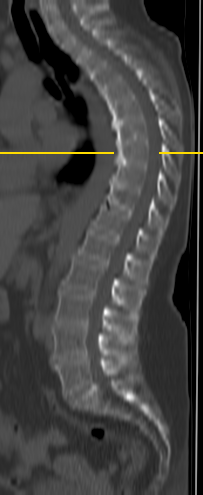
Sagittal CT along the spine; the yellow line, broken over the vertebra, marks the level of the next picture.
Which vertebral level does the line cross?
The line crosses the T9 vertebral body.
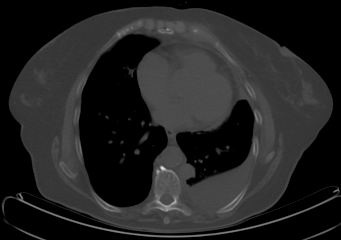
CT, axial slice, bone window.
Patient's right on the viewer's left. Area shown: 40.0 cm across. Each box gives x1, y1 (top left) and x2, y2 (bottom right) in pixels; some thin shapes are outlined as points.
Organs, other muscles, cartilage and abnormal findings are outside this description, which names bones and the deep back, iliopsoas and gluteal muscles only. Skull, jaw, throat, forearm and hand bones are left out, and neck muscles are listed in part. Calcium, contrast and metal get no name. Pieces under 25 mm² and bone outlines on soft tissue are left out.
[{"structure": "part of T8", "location": "x1=164 y1=217 x2=168 y2=223"}, {"structure": "T9 vertebra", "location": "x1=142 y1=170 x2=190 y2=215"}, {"structure": "left 5th rib", "location": "x1=217 y1=44 x2=236 y2=65"}, {"structure": "left 6th rib", "location": "x1=246 y1=84 x2=255 y2=98"}, {"structure": "left 7th rib", "location": "x1=254 y1=110 x2=261 y2=124"}, {"structure": "left 8th rib", "location": "x1=253 y1=139 x2=257 y2=158"}, {"structure": "left 9th rib", "location": "x1=216 y1=190 x2=245 y2=213"}, {"structure": "right 5th rib", "location": "x1=102 y1=32 x2=120 y2=50"}, {"structure": "right 6th rib", "location": "x1=77 y1=78 x2=85 y2=95"}, {"structure": "right 8th rib", "location": "x1=76 y1=140 x2=82 y2=162"}, {"structure": "right 9th rib", "location": "x1=94 y1=195 x2=121 y2=212"}, {"structure": "sternum", "location": "x1=158 y1=24 x2=176 y2=33"}, {"structure": "right scapula", "location": "x1=60 y1=162 x2=73 y2=177"}, {"structure": "left deep back muscles", "location": "x1=171 y1=213 x2=191 y2=222"}, {"structure": "right deep back muscles", "location": "x1=146 y1=211 x2=160 y2=220"}]